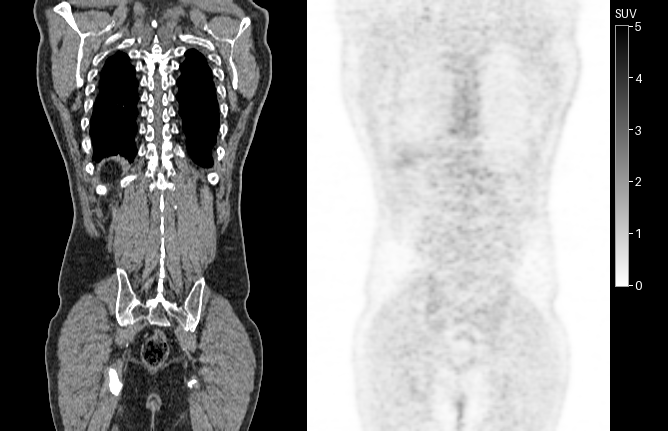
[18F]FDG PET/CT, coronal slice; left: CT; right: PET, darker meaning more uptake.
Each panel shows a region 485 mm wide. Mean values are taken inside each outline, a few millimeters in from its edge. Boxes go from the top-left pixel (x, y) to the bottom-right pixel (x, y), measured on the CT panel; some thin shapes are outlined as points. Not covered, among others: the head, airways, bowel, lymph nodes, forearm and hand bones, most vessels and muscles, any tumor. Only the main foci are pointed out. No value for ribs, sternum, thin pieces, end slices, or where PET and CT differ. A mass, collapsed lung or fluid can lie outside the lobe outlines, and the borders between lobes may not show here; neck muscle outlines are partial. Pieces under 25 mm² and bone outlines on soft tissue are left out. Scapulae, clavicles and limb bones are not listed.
The plane lies in the back part of the trunk.
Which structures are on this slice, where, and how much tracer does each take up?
| Structure | Location | Uptake |
|---|---|---|
| left lower lobe | (176, 49) to (218, 168) | SUVmean 0.4 |
| right lower lobe | (89, 73) to (138, 160) | SUVmean 0.6 |
| right upper lobe | (98, 51) to (134, 91) | SUVmean 0.5 |
| left deep back muscles | (165, 176) to (213, 299) and (157, 15) to (179, 50) and (180, 169) to (184, 171) | SUVmean 0.7 |
| right deep back muscles | (115, 180) to (158, 295) and (132, 15) to (152, 50) | SUVmean 0.8 |
| left gluteus maximus | (199, 296) to (250, 430) | SUVmean 0.6 |
| right gluteus maximus | (60, 294) to (109, 428) | SUVmean 0.6 |
| left gluteus medius | (207, 290) to (209, 293) | - |
| right gluteus medius | (96, 274) to (116, 303) | SUVmean 0.8 |
| left hip bone | (185, 277) to (203, 331) and (188, 379) to (195, 387) | SUVmean 0.9 |
| right hip bone | (115, 268) to (134, 325) and (109, 367) to (121, 394) | SUVmean 1.0 |
| sacrum | (129, 292) to (187, 329) | SUVmean 0.9 |
| vertebrae (parts of 16 levels) | (152, 21) to (156, 27) and (154, 36) to (158, 42) and (138, 39) to (140, 42) and (152, 45) to (160, 53) and (138, 49) to (175, 65) and (159, 64) to (170, 76) and (143, 66) to (154, 74) and (148, 77) to (153, 89) and (161, 77) to (167, 89) and (162, 94) to (166, 104) and (148, 96) to (152, 106) and (162, 109) to (168, 121) and (147, 111) to (152, 121) and (145, 126) to (153, 140) and (162, 126) to (170, 140) and (162, 142) to (172, 168) and (145, 144) to (156, 164) and (144, 161) to (153, 179) and (167, 163) to (175, 177) and (152, 174) to (170, 190) and (171, 184) to (173, 190) and (149, 186) to (152, 190) and (160, 195) to (163, 211) and (160, 217) to (163, 231) and (160, 238) to (164, 256) and (160, 259) to (163, 276) and (157, 279) to (162, 289) | SUVmean 1.2 |
| right ribs | (106, 34) to (121, 44) and (119, 39) to (133, 48) and (129, 51) to (137, 57) and (93, 52) to (106, 65) and (137, 62) to (142, 70) and (87, 71) to (95, 80) and (140, 75) to (146, 85) and (85, 84) to (93, 95) and (141, 90) to (147, 100) and (84, 101) to (91, 111) and (141, 107) to (146, 115) and (80, 118) to (87, 130) and (140, 124) to (145, 132) and (82, 139) to (89, 153) and (138, 146) to (144, 155) and (85, 163) to (92, 175) and (121, 176) to (135, 186) and (96, 186) to (104, 194) | - |
| left ribs | (181, 36) to (213, 50) and (174, 47) to (184, 55) and (209, 56) to (219, 65) and (171, 60) to (177, 68) and (214, 69) to (222, 80) and (168, 75) to (173, 85) and (218, 86) to (224, 96) and (168, 90) to (173, 100) and (220, 105) to (227, 117) and (168, 107) to (173, 115) and (220, 126) to (226, 138) and (171, 126) to (176, 132) and (173, 146) to (183, 155) and (218, 148) to (223, 160) and (208, 174) to (217, 185) | - |